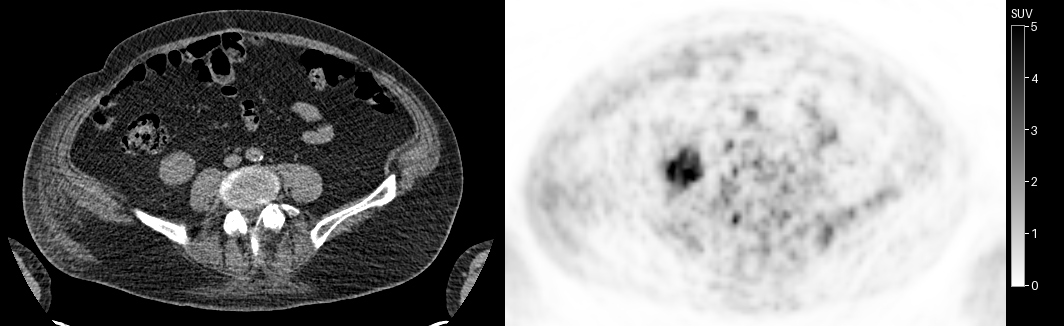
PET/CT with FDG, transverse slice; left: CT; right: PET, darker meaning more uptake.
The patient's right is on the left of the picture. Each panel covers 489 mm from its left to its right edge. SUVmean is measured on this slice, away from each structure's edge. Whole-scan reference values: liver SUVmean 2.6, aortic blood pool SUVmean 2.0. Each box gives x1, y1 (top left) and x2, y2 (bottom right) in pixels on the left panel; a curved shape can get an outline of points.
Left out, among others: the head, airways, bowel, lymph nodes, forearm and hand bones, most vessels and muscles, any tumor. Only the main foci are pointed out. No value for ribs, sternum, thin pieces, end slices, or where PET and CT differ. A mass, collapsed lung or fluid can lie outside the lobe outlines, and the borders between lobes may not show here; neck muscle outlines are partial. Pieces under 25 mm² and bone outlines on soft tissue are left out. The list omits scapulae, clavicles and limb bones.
Lower abdomen, at the iliac crests.
[{"structure": "right kidney", "location": "x1=159 y1=152 x2=194 y2=184", "uptake": "mean SUV 4.3, above the liver"}, {"structure": "aorta", "location": "x1=247 y1=148 x2=260 y2=160"}, {"structure": "IVC", "location": "x1=224 y1=155 x2=240 y2=167"}, {"structure": "left paraspinal muscles", "location": "x1=264 y1=228 x2=308 y2=274", "uptake": "mean SUV 1.0"}, {"structure": "right paraspinal muscles", "location": "x1=192 y1=232 x2=251 y2=275", "uptake": "mean SUV 0.8"}, {"structure": "left gluteus medius", "location": "x1=335 y1=212 x2=375 y2=235"}, {"structure": "left psoas muscle", "location": "x1=278 y1=164 x2=320 y2=200", "uptake": "mean SUV 1.2"}, {"structure": "right psoas muscle", "location": "x1=190 y1=168 x2=220 y2=211", "uptake": "mean SUV 0.9"}, {"structure": "left pelvic bone", "location": "outline 393,174 396,193 392,200 346,217 330,230 318,248 314,246 311,232 320,221 361,203", "uptake": "mean SUV 1.7"}, {"structure": "right pelvic bone", "location": "outline 135,209 181,227 186,233 187,245 174,242 163,232 145,225 136,216", "uptake": "mean SUV 1.2"}, {"structure": "vertebrae (parts of two levels)", "location": "x1=222 y1=172 x2=239 y2=189 and outline 268,204 278,204 279,206 286,204 298,210 298,213 290,214 280,208 284,220 279,228 279,221 270,214 265,214 257,223 and x1=224 y1=210 x2=239 y2=232 and x1=264 y1=215 x2=278 y2=229 and x1=231 y1=217 x2=246 y2=232 and x1=253 y1=240 x2=258 y2=251"}]
Increased uptake in or close to the right kidney lies at x1=162 y1=155 x2=193 y2=184; peak above the display maximum of SUV 5.